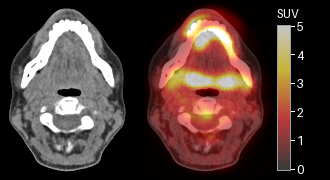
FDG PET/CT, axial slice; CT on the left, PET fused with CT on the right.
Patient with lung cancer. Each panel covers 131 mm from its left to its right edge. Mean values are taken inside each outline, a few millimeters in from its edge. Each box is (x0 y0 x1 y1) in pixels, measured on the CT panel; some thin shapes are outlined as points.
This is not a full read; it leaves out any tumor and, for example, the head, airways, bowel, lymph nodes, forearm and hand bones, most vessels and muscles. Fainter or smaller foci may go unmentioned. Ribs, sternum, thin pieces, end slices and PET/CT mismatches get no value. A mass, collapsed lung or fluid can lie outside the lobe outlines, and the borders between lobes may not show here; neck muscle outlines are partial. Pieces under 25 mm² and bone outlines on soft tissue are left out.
Level of the upper cervical spine.
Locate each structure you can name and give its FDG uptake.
Structures:
Cervical vertebrae (parts of two levels): (60 98 76 112) and (56 105 64 114) and (40 113 51 123) and (82 116 93 126) and (43 121 58 132) and (79 124 90 130) and (66 142 71 150)
There is a focus of increased uptake at the level of the upper neck, over 4 cm in front of the spine, near the midline (peak above SUV 5, the top of the scale), at (57 27 94 54). An area of increased uptake lies at the level of the upper neck, near the midline, in front of the spine, covering (33 70 111 88); peak above SUV 5, the top of the scale. A focus of increased uptake lies at the level of the upper neck, over 4 cm in front of the spine, at (47 18 62 35); peak above SUV 5, the top of the scale.